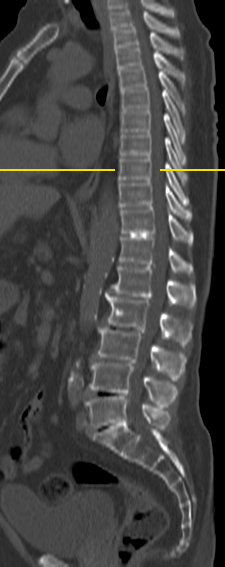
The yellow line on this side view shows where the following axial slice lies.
The slice is at T9.
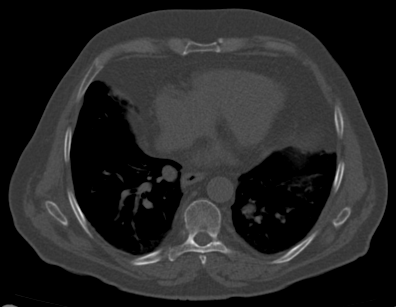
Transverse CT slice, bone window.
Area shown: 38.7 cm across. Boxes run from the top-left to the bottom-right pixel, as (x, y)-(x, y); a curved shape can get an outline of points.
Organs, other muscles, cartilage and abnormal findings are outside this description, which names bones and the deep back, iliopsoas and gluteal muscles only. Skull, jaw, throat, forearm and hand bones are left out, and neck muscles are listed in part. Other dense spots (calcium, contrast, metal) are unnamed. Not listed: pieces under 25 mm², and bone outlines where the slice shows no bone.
The part of T8 is at (200, 255)-(205, 263). T9 vertebra at (169, 200)-(234, 260). The left 7th rib is at (336, 107)-(342, 137). Left 8th rib at (334, 163)-(342, 193). Left 9th rib: (269, 234)-(315, 263). Right 6th rib at (77, 60)-(101, 100). Right 7th rib: (65, 129)-(70, 162). Right 8th rib: (69, 192)-(91, 237). Right 9th rib: (132, 246)-(170, 263). The sternum is at (183, 42)-(219, 54). Left scapula at (333, 207)-(350, 227). The right scapula is at (45, 201)-(67, 225). The left deep back muscles are at (208, 255)-(256, 277). Right deep back muscles at (152, 254)-(198, 276).